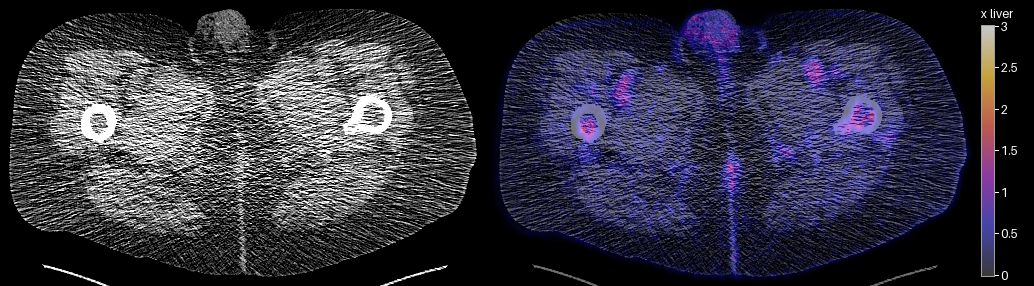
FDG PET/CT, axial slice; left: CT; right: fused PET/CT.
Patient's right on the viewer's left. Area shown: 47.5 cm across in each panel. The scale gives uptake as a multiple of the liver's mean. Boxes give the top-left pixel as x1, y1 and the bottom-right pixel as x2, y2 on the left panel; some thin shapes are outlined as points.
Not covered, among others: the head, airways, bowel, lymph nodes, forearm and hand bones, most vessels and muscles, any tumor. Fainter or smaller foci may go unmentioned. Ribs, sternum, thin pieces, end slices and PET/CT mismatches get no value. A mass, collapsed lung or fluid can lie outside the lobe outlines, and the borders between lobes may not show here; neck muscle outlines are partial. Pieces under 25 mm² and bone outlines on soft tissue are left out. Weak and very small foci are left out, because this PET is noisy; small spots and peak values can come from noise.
Level of the upper thighs, below the pelvic bones.
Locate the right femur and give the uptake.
At x1=80 y1=103 x2=116 y2=142; mean uptake 0.7 times the liver's.
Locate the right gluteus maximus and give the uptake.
At x1=86 y1=163 x2=197 y2=229; mean uptake 0.3 times the liver's.
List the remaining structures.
Left femur: x1=343 y1=95 x2=391 y2=134; mean uptake 0.8 times the liver's
Left gluteus maximus: x1=277 y1=154 x2=393 y2=229; mean uptake 0.3 times the liver's